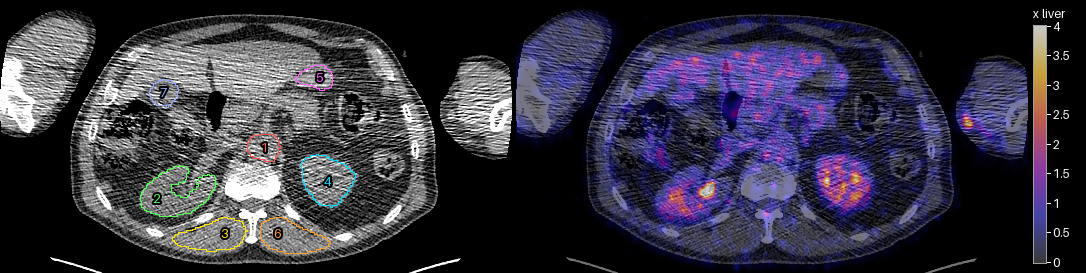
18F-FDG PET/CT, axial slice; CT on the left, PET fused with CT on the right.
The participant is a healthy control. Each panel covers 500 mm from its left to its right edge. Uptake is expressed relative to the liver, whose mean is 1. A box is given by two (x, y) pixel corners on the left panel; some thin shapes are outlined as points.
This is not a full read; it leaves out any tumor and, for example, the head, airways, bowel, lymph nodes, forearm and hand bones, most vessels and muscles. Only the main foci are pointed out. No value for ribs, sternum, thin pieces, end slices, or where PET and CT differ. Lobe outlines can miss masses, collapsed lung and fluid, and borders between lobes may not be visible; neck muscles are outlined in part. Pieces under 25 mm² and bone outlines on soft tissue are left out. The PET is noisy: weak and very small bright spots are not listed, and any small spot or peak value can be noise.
The slice passes through the abdomen.
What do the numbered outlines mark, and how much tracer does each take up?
1: aorta, mean uptake 1.0 times the liver's
2: right kidney, mean uptake 1.4 times the liver's
3: right deep back muscles, mean uptake 0.2 times the liver's
4: left kidney, mean uptake 1.8 times the liver's
5: stomach, mean uptake 0.6 times the liver's; in or next to it: peak uptake 2.2 times the liver's mean
6: left deep back muscles, mean uptake 0.2 times the liver's
7: gallbladder, mean uptake 0.8 times the liver's
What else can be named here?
Left adrenal gland: (285, 128)-(298, 142)
Liver: (118, 40)-(321, 102); mean uptake on this slice 1.0 times the whole liver's mean
Pancreas: (273, 94)-(323, 130) and (226, 105)-(254, 130); mean uptake 0.9 times the liver's
Inferior vena cava: (216, 137)-(238, 151)
Portal and splenic vein: (242, 117)-(249, 121)
Left humerus: (489, 97)-(511, 131); mean uptake 0.2 times the liver's
Right humerus: (0, 67)-(33, 131); mean uptake 0.1 times the liver's
Vertebra: (224, 175)-(279, 199) and outline (243, 209) (248, 210) (251, 214) (258, 210) (265, 212) (265, 217) (258, 217) (254, 226) (254, 237) (256, 238) (254, 242) (246, 240) (251, 233) (251, 227) (247, 217) (240, 217) (240, 212)
Right ribs: (104, 89)-(116, 102) and (89, 123)-(96, 137) and (97, 187)-(110, 208) and (195, 213)-(212, 222) and (146, 227)-(162, 236)
Left ribs: (403, 104)-(411, 120) and (412, 143)-(417, 157) and (385, 206)-(400, 223) and (285, 206)-(299, 219) and (335, 234)-(351, 240)
Increased uptake in or close to the left kidney lies at (319, 181)-(330, 201), (331, 190)-(345, 204) and (334, 172)-(345, 184); brightest of these: peak uptake 3.7 times the liver's mean. On PET there is increased uptake at (153, 188)-(172, 213) and (182, 181)-(199, 198), in or next to the right kidney (brightest of these: peak above 4 times the liver's mean, the top of the scale).
A focus of increased uptake lies in or next to an arm or hand, at (447, 116)-(457, 127); peak above 4 times the liver's mean, the top of the scale.